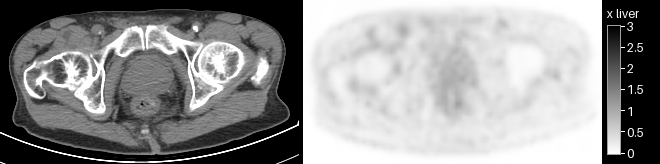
PET/CT with FDG, transverse slice; left: CT; right: PET, darker meaning more uptake.
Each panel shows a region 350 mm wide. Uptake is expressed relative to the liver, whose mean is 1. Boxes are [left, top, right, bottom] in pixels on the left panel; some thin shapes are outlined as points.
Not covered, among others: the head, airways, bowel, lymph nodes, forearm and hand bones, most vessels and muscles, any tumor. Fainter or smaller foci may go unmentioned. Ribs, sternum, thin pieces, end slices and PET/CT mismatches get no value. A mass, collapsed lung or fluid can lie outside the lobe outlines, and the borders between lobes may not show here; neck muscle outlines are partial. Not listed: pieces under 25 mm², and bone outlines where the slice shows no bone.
Pelvic level.
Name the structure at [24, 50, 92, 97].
Right femur, mean uptake 0.2 times the liver's.
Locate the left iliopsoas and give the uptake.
At [202, 21, 232, 40]; mean uptake 0.3 times the liver's.
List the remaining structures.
Left acetabulum, ischium and pubic bone: outline 149,25 162,25 177,38 201,43 202,48 193,61 193,67 219,81 222,89 200,106 190,109 193,90 188,61 181,50 168,54 155,47 147,48 145,33; mean uptake 0.4 times the liver's
Right iliopsoas: [59, 25, 90, 45]; mean uptake 0.5 times the liver's
Left femur: [198, 41, 244, 84] and [253, 61, 266, 82]; mean uptake 0.1 times the liver's
Left femoral vein: [187, 29, 194, 37]
Left femoral artery: [193, 22, 200, 31]
Left gluteus maximus: outline 257,88 263,88 266,95 258,112 180,141 167,142 164,139 162,131 166,124 180,123 205,114; mean uptake 0.2 times the liver's
Right gluteus maximus: outline 29,102 60,107 93,122 123,127 134,142 128,145 72,129 40,124 30,114; mean uptake 0.3 times the liver's
Right femoral artery: [92, 25, 100, 33]
Right femoral vein: [99, 28, 103, 34]
Right acetabulum, ischium and pubic bone: outline 133,26 141,29 143,45 125,56 116,54 113,49 107,52 102,65 102,100 105,108 102,113 88,110 75,96 74,91 97,72 92,54 103,50; mean uptake 0.4 times the liver's